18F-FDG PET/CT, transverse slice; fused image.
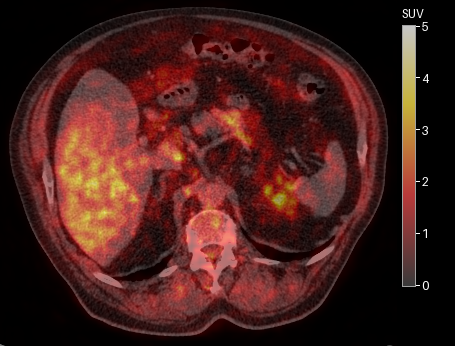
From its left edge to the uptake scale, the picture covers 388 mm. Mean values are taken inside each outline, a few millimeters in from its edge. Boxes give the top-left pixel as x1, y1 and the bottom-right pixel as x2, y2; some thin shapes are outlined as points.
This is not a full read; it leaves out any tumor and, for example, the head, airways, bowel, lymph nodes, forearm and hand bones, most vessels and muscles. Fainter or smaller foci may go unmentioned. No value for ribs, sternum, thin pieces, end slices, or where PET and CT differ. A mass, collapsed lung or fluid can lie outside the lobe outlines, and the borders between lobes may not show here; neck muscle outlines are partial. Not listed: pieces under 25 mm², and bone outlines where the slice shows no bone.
Lower chest and upper abdomen.
Left adrenal: x1=240 y1=165 x2=251 y2=176. Right adrenal: x1=154 y1=172 x2=170 y2=200. The liver is at x1=54 y1=69 x2=180 y2=265 and x1=144 y1=108 x2=159 y2=119, mean SUV 1.9. Lower lobe of the left lung at x1=261 y1=246 x2=307 y2=259. Lower lobe of the right lung at x1=128 y1=260 x2=165 y2=279. Pancreas, x1=191 y1=109 x2=245 y2=136, mean SUV 1.6. Spleen: x1=292 y1=141 x2=345 y2=216. The stomach with its contents is at x1=158 y1=80 x2=197 y2=107, mean SUV 0.7. Aorta x1=198 y1=183 x2=223 y2=205: mean SUV 1.5. IVC: x1=154 y1=158 x2=180 y2=168. Portal or splenic vein at x1=138 y1=137 x2=147 y2=148 and x1=286 y1=160 x2=296 y2=168. Left paraspinal muscles x1=224 y1=261 x2=299 y2=308: mean SUV 1.1. Right paraspinal muscles x1=134 y1=272 x2=208 y2=316: mean SUV 1.2. The vertebrae (parts of two levels) are at x1=186 y1=209 x2=236 y2=270 and outline 221,258 228,258 230,264 220,269 216,278 219,288 214,291 211,290 214,285 214,275 205,268 197,267 197,263 205,260 206,263 210,263 214,271, mean SUV 1.9. Right ribs: x1=44 y1=180 x2=53 y2=202 and x1=158 y1=266 x2=176 y2=276 and x1=94 y1=272 x2=120 y2=287. The left ribs are at x1=357 y1=146 x2=367 y2=164 and x1=308 y1=246 x2=333 y2=264 and x1=255 y1=258 x2=279 y2=264.
There is a focus of increased uptake in the lower chest or upper abdomen, left of the midline (SUV up to 4.3 here), at x1=274 y1=196 x2=281 y2=202.